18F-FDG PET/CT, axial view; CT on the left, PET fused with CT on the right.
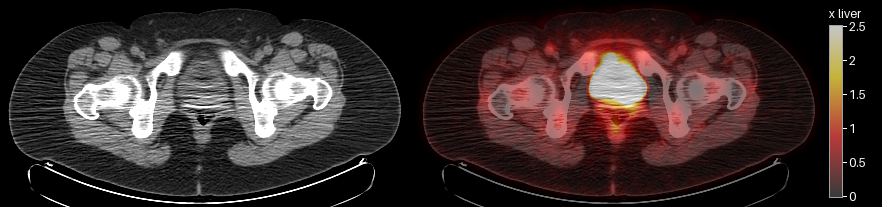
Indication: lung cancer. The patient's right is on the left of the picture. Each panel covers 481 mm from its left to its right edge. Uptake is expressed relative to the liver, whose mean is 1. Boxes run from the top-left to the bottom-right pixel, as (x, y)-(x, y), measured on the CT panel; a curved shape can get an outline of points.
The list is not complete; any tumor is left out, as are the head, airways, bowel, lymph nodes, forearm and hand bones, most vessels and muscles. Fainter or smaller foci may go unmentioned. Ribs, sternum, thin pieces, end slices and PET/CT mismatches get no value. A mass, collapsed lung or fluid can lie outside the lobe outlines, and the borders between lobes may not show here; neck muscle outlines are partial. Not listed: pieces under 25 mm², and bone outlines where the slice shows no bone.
The slice passes through the pelvis.
Structures:
- Urinary bladder: (178, 57)-(226, 94); peak over 2.5 x liver, where the scale ends
- Left femoral artery: (264, 45)-(272, 54)
- Right femoral artery: (131, 47)-(138, 54)
- Left femoral vein: (254, 50)-(263, 60)
- Right femoral vein: (139, 52)-(144, 57)
- Left gluteus maximus: outline (332, 106) (337, 106) (338, 112) (332, 128) (325, 135) (266, 163) (239, 165) (232, 160) (231, 151) (234, 148) (265, 145) (309, 116); mean uptake 0.3 times the liver's
- Right gluteus maximus: (70, 118)-(168, 165); mean uptake 0.3 times the liver's
- Left iliopsoas: (270, 50)-(299, 72); mean uptake 0.3 times the liver's
- Right iliopsoas: (110, 53)-(132, 71); mean uptake 0.4 times the liver's
- Left acetabulum, superior pubic ramus and ischium: outline (226, 51) (232, 52) (255, 75) (253, 91) (256, 99) (259, 102) (268, 101) (277, 109) (272, 121) (274, 130) (268, 136) (259, 136) (255, 131) (247, 78) (242, 73) (231, 75) (227, 72); mean uptake 0.6 times the liver's
- Right acetabulum, superior pubic ramus and ischium: outline (174, 52) (181, 55) (179, 69) (173, 75) (161, 73) (157, 77) (151, 132) (145, 137) (137, 137) (131, 129) (133, 119) (130, 111) (141, 101) (150, 98) (147, 75); mean uptake 0.6 times the liver's
- Left femur: (262, 72)-(331, 109); mean uptake 0.3 times the liver's
- Right femur: (74, 75)-(141, 119); mean uptake 0.4 times the liver's
Increased uptake in or close to the urinary bladder lies at (175, 53)-(232, 106); peak over 2.5 x liver, where the scale ends.